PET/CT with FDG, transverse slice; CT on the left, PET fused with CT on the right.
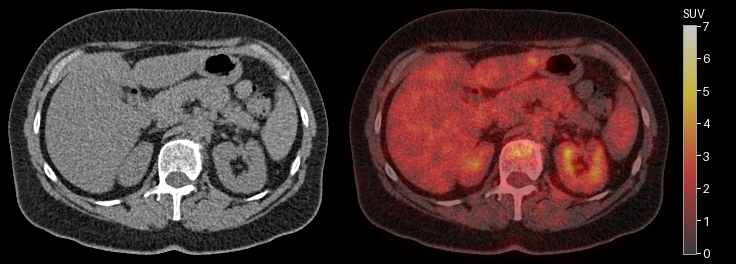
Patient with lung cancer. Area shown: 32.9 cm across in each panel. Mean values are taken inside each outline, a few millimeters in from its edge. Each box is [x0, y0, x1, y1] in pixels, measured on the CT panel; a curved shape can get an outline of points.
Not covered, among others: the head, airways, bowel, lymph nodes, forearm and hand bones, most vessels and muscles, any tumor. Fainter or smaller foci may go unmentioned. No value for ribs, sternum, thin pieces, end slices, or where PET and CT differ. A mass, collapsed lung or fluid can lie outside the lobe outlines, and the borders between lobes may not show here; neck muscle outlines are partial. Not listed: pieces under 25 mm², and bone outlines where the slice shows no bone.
Abdomen.
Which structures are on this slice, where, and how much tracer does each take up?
On this slice:
- Gallbladder: [117, 87, 122, 95]
- Left kidney: [212, 139, 265, 193]; mean SUV 2.9
- Right kidney: [117, 142, 153, 186]; mean SUV 2.6
- Liver: [44, 50, 213, 192]; mean SUV 2.2
- Pancreas: [149, 80, 257, 130]; mean SUV 2.0
- Spleen: [262, 87, 297, 159]; mean SUV 1.9
- Stomach with its contents: [197, 50, 240, 84]; mean SUV 0.8
- Aorta: [188, 116, 211, 135]; mean SUV 2.0
- IVC: [155, 113, 177, 127]; mean SUV 2.1
- Left paraspinal muscles: [183, 196, 245, 229]; mean SUV 1.1
- Right paraspinal muscles: [108, 197, 170, 226]; mean SUV 0.9
- Vertebra: [152, 139, 202, 220]; mean SUV 2.7
- Right ribs: [34, 111, 39, 132] and [44, 164, 54, 179] and [95, 200, 119, 204]
- Left ribs: [300, 107, 307, 124] and [292, 156, 299, 173] and [251, 191, 267, 198]
Increased uptake in or close to the left kidney lies at [224, 149, 229, 159]; SUV up to 4.9 here.